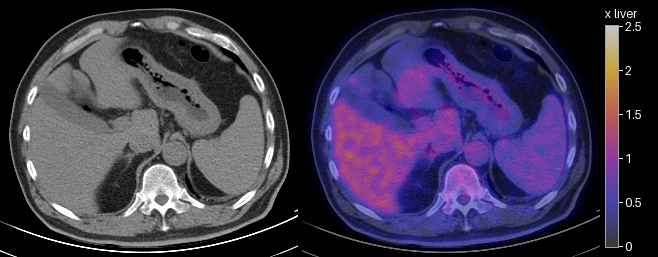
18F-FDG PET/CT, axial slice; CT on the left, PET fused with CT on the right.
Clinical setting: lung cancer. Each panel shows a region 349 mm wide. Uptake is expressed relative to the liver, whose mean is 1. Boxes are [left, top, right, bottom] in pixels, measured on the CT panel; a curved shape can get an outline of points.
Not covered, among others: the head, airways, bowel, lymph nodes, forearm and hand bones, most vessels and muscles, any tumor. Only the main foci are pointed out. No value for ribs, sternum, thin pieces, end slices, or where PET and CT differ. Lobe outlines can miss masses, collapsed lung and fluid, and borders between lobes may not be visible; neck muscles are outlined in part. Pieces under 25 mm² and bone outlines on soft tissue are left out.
Abdominal level.
| Structure | Location | Uptake |
|---|---|---|
| right adrenal gland | [120, 152, 138, 169] | - |
| gallbladder | outline 44,83 50,84 76,106 96,117 100,125 95,128 80,124 53,109 40,95 39,89 | mean uptake 0.5 times the liver's |
| liver | [30, 37, 160, 214] | here 1.0 times the whole liver's mean |
| left lower lobe | [186, 179, 193, 192] | - |
| left upper lobe | [224, 50, 240, 63] | - |
| spleen | [193, 94, 264, 193] | mean uptake 0.7 times the liver's |
| stomach | [117, 46, 220, 136] | mean uptake 0.7 times the liver's |
| aorta | [162, 141, 187, 165] | mean uptake 0.8 times the liver's |
| inferior vena cava | [129, 135, 152, 152] | mean uptake 0.8 times the liver's |
| portal and splenic vein | [112, 116, 129, 129] | - |
| left deep back muscles | [169, 209, 224, 229] | mean uptake 0.3 times the liver's |
| right deep back muscles | [105, 213, 159, 232] | mean uptake 0.4 times the liver's |
| vertebra | [140, 165, 188, 214] | mean uptake 0.8 times the liver's |
| right ribs | [28, 88, 36, 104] and [24, 127, 28, 141] and [27, 161, 36, 179] and [123, 194, 142, 215] and [53, 204, 78, 219] | - |
| left ribs | [228, 44, 237, 53] and [254, 74, 263, 91] and [267, 112, 273, 130] and [265, 148, 272, 167] and [181, 190, 204, 207] and [232, 192, 254, 208] | - |